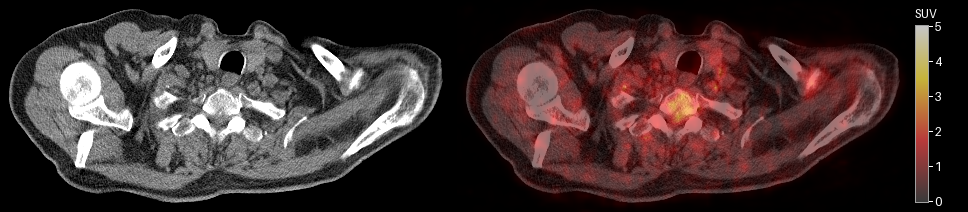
[18F]FDG PET/CT, axial view; CT on the left, PET fused with CT on the right.
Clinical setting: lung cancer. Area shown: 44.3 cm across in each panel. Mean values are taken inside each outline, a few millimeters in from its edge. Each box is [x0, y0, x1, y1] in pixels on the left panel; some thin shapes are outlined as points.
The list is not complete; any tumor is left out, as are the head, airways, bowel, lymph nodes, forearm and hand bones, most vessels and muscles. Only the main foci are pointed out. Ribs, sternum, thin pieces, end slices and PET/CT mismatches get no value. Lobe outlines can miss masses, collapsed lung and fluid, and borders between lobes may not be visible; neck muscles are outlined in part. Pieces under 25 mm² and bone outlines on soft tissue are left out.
Level of the thoracic inlet.
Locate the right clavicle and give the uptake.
At [152, 37, 176, 69]; SUVmean 0.7.
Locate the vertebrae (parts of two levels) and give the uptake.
At [202, 89, 240, 114] and [172, 115, 208, 136] and [232, 117, 241, 122] and outline 241,120 244,123 240,130 230,131 220,142 217,140 213,142 209,132 198,127 198,123 208,123 216,132 220,132 229,125 230,121 234,123 and [244, 126, 261, 140]; SUVmean 2.2.
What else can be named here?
Right humerus: [59, 61, 101, 106]; SUVmean 0.6
Right scapula: outline 101,95 111,110 129,110 131,126 128,129 98,127 85,163 78,167 77,145 91,124 74,117 69,106 84,106; SUVmean 1.0
Right deep back muscles: [179, 132, 209, 167]; SUVmean 1.1
Left thyroid lobe: [231, 42, 263, 71]; SUVmean 1.4
Left clavicle: outline 312,44 330,52 343,65 348,72 345,84 319,60 312,50; SUVmean 0.6
Left rib: [243, 97, 284, 118]
Left deep back muscles: [222, 135, 252, 167]; SUVmean 1.0
Right thyroid lobe: [203, 45, 230, 70]; SUVmean 1.1
Left scapula: outline 407,68 414,69 418,78 419,103 412,120 391,127 343,157 355,140 396,103 400,91 407,86 401,74 and [345, 69, 366, 92] and [284, 127, 294, 147] and [299, 117, 306, 122]; SUVmean 0.7
Right ribs: [156, 92, 175, 107] and [159, 115, 180, 128]